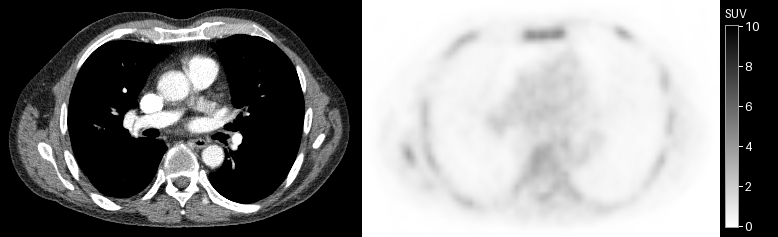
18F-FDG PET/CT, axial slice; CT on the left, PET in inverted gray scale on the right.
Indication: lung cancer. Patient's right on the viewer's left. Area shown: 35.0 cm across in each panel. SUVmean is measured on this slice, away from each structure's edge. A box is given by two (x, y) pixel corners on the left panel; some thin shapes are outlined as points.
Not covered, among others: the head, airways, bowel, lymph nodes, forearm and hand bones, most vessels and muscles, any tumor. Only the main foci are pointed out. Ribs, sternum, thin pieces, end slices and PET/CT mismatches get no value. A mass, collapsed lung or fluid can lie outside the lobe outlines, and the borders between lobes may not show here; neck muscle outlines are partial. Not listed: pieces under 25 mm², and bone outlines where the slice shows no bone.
Thoracic level.
Outlined structures:
- Left lower lobe: (210, 131)-(300, 203); SUVmean 0.4
- Right lower lobe: (86, 138)-(166, 197); SUVmean 0.4
- Left upper lobe: (213, 35)-(303, 134); SUVmean 0.4
- Right upper lobe: (67, 41)-(171, 172); SUVmean 0.4
- Aorta: (158, 71)-(188, 100) and (201, 145)-(223, 167); SUVmean 1.7
- Main pulmonary artery: (189, 58)-(215, 90); SUVmean 1.6
- Pulmonary artery: (135, 108)-(182, 127) and (233, 136)-(242, 144); SUVmean 1.6
- Left deep back muscles: (187, 198)-(223, 218); SUVmean 1.1
- Right deep back muscles: (143, 196)-(179, 217); SUVmean 1.0
- Left scapula: (313, 134)-(324, 148)
- Right scapula: outline (40, 143) (45, 143) (50, 147) (59, 174) (72, 185) (72, 189) (63, 183) (53, 164) (40, 154) (38, 150)
- Sternum: (161, 26)-(203, 42)
- Vertebrae (parts of two levels): (166, 147)-(179, 166) and (186, 173)-(197, 191) and (166, 181)-(175, 191) and (166, 190)-(194, 204)
- Right ribs: (76, 33)-(114, 67) and (61, 105)-(66, 134) and (66, 153)-(78, 180) and (144, 171)-(164, 198) and (93, 195)-(120, 209)
- Left ribs: (261, 30)-(272, 41) and (297, 68)-(305, 92) and (304, 110)-(311, 134) and (284, 155)-(302, 187) and outline (202, 171) (209, 184) (221, 196) (241, 205) (254, 205) (254, 209) (238, 211) (214, 201) (199, 182)
Focal uptake in the sternum, at (190, 31)-(199, 36): peak SUV 4.5 in this picture. A focus of increased uptake lies in the sternum, at (176, 34)-(186, 37); peak SUV 4.5 in this picture. Focal uptake in the chest, near the midline, next to the spine, at (168, 144)-(195, 176): peak SUV 3.5 in this picture.